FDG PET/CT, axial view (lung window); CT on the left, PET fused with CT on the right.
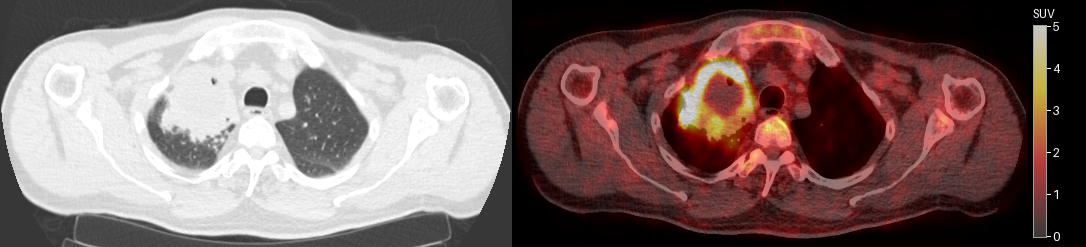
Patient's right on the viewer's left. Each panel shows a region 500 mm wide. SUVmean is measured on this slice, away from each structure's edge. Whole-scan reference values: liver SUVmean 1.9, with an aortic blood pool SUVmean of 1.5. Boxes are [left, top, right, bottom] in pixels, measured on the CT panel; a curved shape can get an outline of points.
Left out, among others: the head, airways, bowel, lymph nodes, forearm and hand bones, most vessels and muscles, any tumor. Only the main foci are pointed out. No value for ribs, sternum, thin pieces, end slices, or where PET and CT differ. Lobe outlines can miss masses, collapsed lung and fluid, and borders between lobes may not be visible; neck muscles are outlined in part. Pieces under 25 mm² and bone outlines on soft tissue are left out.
The slice passes through the chest.
Structures:
Left lower lobe: [295, 160, 334, 178]
Left upper lobe: [275, 66, 368, 170]; SUVmean 0.5, well below the liver
Right upper lobe: outline 161,98 157,122 161,131 185,134 194,142 209,141 215,150 215,158 209,166 193,168 178,164 163,154 152,140 147,128 148,115; SUVmean 0.9, below the liver
Left deep back muscles: [258, 169, 290, 201]; SUVmean 0.8
Right deep back muscles: [218, 168, 248, 196]; SUVmean 0.9
Right clavicle: [224, 48, 231, 56]
Left humerus: [427, 75, 468, 120]; SUVmean 1.1
Right humerus: [45, 64, 83, 105]; SUVmean 1.1
Left scapula: outline 419,110 436,120 436,129 378,185 335,204 338,197 382,180 400,162 406,152 410,127; SUVmean 1.6
Right scapula: outline 86,102 90,115 101,126 103,148 116,166 153,190 167,192 168,200 123,176 100,151 78,114; SUVmean 1.4
Sternum: [223, 20, 289, 43]
Vertebrae (parts of two levels): [238, 117, 274, 147] and [223, 149, 248, 176] and [264, 152, 276, 159] and outline 238,157 247,157 254,162 277,157 276,161 262,166 248,196 246,191 251,182 251,168 247,162 241,161 and [272, 165, 287, 181]; SUVmean 2.5
Right ribs: [189, 27, 226, 59] and [149, 78, 168, 97] and [135, 114, 143, 133] and outline 144,148 171,168 175,175 184,179 197,179 226,155 231,155 220,173 191,182 161,171 147,157
Left ribs: [286, 27, 323, 65] and [346, 85, 364, 105] and [369, 120, 377, 141] and outline 285,163 315,180 330,179 349,169 356,170 336,184 318,188 290,177
An area of increased uptake lies in the chest, right of the midline, next to the right upper lobe, covering [161, 57, 239, 138]; peak above SUV 5, the top of the scale. A focus of increased uptake lies in the right lung field, in or next to the right upper lobe, at [213, 139, 218, 144]; peak SUV 2.8 in this picture.